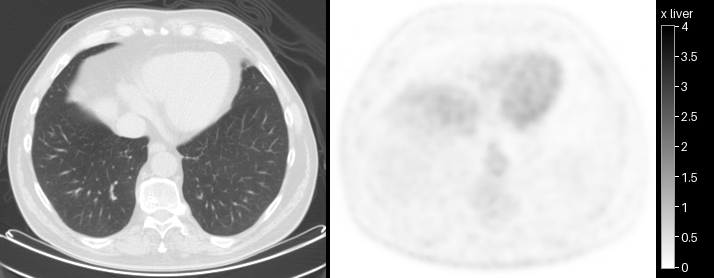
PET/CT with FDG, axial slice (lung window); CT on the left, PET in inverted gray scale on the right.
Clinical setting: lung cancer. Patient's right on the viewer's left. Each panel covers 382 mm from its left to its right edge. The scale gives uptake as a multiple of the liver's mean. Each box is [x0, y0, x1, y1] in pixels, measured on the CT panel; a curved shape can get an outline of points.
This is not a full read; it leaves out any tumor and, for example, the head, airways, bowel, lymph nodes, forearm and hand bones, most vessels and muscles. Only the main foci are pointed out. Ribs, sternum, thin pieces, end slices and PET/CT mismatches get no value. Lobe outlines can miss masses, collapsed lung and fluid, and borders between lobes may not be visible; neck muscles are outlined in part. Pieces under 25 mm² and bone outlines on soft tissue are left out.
Lower chest and upper abdomen.
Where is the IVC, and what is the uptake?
At [117, 114, 145, 136]; about 0.6 x liver.
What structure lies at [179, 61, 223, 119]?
Left ventricle, about 0.8 x liver.
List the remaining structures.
Left paraspinal muscles: [167, 232, 205, 252]; about 0.2 x liver
Left ribs: [260, 65, 275, 85] and [285, 109, 291, 125] and [288, 150, 293, 166] and [264, 196, 281, 220] and [210, 237, 232, 246]
Right ribs: [52, 64, 64, 76] and [30, 98, 37, 114] and [24, 135, 30, 151] and [35, 183, 50, 210] and [82, 238, 110, 247]
Middle lobe of the right lung: outline 110,42 118,44 82,61 70,88 71,100 43,118 35,119 42,97 69,61 82,50; about 0.1 x liver
Right paraspinal muscles: [117, 232, 157, 252]; about 0.2 x liver
Right ventricle: [136, 50, 203, 102]; about 0.5 x liver
Liver: [96, 100, 114, 117]
Vertebrae (parts of two levels): [140, 179, 180, 213] and [145, 217, 187, 237] and [158, 244, 164, 251]; about 0.5 x liver
Aorta: [151, 151, 177, 176]; about 0.6 x liver
Lower lobe of the left lung: [177, 93, 287, 236]; about 0.2 x liver
Upper lobe of the left lung: [231, 60, 275, 106]; about 0.1 x liver
Right atrium: [120, 87, 152, 117]; about 0.6 x liver
Lower lobe of the right lung: [31, 101, 148, 237]; about 0.3 x liver
Heart muscle: outline 207,53 216,53 228,63 232,74 229,93 218,114 207,126 191,133 179,132 166,121 164,102 188,68; about 0.7 x liver